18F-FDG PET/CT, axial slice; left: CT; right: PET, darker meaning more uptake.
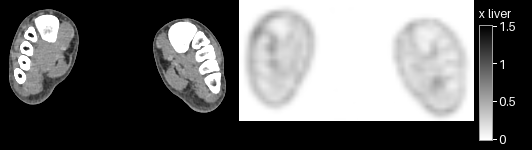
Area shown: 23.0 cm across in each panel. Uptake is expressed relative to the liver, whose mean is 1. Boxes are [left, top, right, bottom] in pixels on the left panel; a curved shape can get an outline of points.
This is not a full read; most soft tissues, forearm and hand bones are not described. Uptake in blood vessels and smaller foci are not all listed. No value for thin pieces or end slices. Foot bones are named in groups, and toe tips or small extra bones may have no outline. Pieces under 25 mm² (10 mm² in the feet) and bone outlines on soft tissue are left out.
The slice passes through the ankles or feet.
[{"structure": "left metatarsals", "location": "[169, 22, 220, 93]", "uptake": "about 0.2 x liver"}, {"structure": "right metatarsals", "location": "[14, 15, 58, 83]", "uptake": "about 0.2 x liver"}]